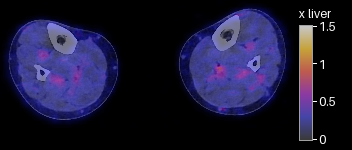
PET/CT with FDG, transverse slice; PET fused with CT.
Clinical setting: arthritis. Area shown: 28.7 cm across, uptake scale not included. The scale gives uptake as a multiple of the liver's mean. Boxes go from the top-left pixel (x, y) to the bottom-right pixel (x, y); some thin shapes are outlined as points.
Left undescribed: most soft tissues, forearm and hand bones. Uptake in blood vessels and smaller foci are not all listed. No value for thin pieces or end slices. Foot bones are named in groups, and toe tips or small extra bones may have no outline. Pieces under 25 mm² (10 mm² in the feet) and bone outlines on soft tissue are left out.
The slice passes through the lower legs.
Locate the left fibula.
At (249, 54) to (260, 72).
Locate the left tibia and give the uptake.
At (212, 14) to (240, 50); about 0.1 x liver.
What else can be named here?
Right tibia: (47, 22) to (76, 55); about 0.1 x liver
Right fibula: (34, 65) to (48, 81)